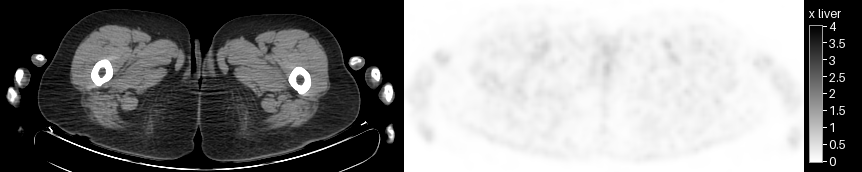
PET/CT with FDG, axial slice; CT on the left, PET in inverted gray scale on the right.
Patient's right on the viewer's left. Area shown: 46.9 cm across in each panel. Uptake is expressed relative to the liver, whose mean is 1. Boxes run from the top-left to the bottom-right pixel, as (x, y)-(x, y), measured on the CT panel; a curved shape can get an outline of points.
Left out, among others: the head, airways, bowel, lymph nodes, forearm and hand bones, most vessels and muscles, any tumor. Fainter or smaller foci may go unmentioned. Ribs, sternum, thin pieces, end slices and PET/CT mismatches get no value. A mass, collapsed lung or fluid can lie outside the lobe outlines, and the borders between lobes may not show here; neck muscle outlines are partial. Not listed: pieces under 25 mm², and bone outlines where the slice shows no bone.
Level of the upper thighs, below the pelvic bones.
Left gluteus maximus, (272, 101)-(311, 126), mean uptake 0.2 times the liver's. Right gluteus maximus (86, 96)-(118, 124): mean uptake 0.2 times the liver's. The left femur is at (289, 67)-(310, 94), mean uptake 0.2 times the liver's. Right femur (91, 59)-(112, 85): mean uptake 0.2 times the liver's.